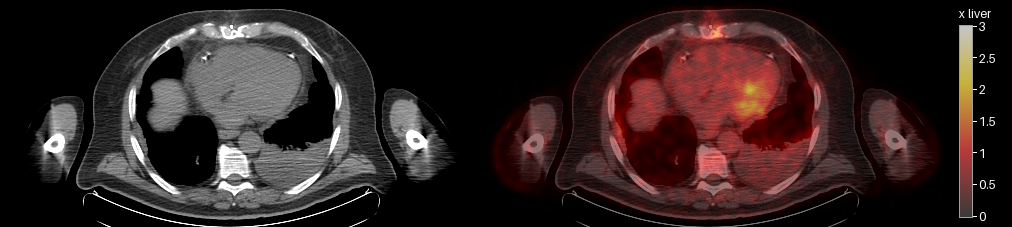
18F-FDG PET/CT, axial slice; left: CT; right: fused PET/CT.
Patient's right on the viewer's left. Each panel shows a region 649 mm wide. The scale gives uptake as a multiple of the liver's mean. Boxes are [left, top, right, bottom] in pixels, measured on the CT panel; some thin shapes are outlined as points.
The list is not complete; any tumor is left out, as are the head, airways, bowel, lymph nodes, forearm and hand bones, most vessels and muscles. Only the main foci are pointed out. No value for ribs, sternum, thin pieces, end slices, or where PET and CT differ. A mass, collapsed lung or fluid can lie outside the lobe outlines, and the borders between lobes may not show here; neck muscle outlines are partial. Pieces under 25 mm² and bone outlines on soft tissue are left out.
Level of the lung bases and upper abdomen.
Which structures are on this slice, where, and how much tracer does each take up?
[{"structure": "liver", "location": "[151, 79, 185, 125]", "uptake": "mean uptake on this slice 0.7 times the whole liver's mean"}, {"structure": "left lower lobe", "location": "[271, 113, 330, 138]"}, {"structure": "right lower lobe", "location": "[148, 117, 217, 185]", "uptake": "mean uptake 0.4 times the liver's"}, {"structure": "right middle lobe", "location": "[140, 49, 181, 105]", "uptake": "mean uptake 0.4 times the liver's"}, {"structure": "left upper lobe", "location": "[309, 61, 333, 117]"}, {"structure": "myocardium", "location": "outline 282,57 293,61 299,67 302,73 299,90 290,105 279,116 270,120 257,119 253,114 264,113 275,108 287,96 296,80 295,70 288,64 277,64 240,85 234,92 231,85 252,67", "uptake": "mean uptake 1.1 times the liver's"}, {"structure": "left atrium", "location": "[216, 95, 251, 126]", "uptake": "mean uptake 0.8 times the liver's"}, {"structure": "right atrium", "location": "[186, 61, 227, 111]", "uptake": "mean uptake 0.7 times the liver's"}, {"structure": "left ventricle", "location": "[234, 65, 295, 113]", "uptake": "mean uptake 1.2 times the liver's"}, {"structure": "right ventricle", "location": "[210, 45, 282, 86]", "uptake": "mean uptake 0.7 times the liver's"}, {"structure": "aorta", "location": "[238, 131, 261, 152]", "uptake": "mean uptake 0.8 times the liver's"}, {"structure": "left deep back muscles", "location": "[238, 191, 272, 205]", "uptake": "mean uptake 0.4 times the liver's"}, {"structure": "right deep back muscles", "location": "[196, 191, 230, 205]", "uptake": "mean uptake 0.3 times the liver's"}, {"structure": "left humerus", "location": "[406, 130, 426, 148]", "uptake": "mean uptake 0.2 times the liver's"}, {"structure": "right humerus", "location": "[45, 134, 64, 152]", "uptake": "mean uptake 0.3 times the liver's"}, {"structure": "sternum", "location": "[227, 28, 243, 38]"}, {"structure": "vertebra", "location": "[220, 150, 247, 177] and [218, 183, 252, 194]", "uptake": "mean uptake 0.9 times the liver's"}, {"structure": "right ribs", "location": "[153, 54, 159, 58] and [129, 88, 134, 118] and [131, 137, 143, 162] and outline 150,174 156,175 179,192 173,193 165,189 155,181 and [214, 175, 220, 183]"}, {"structure": "left ribs", "location": "[312, 51, 322, 62] and [335, 85, 340, 108] and [332, 127, 339, 145] and outline 319,173 319,175 309,185 300,191 295,193 285,192"}]